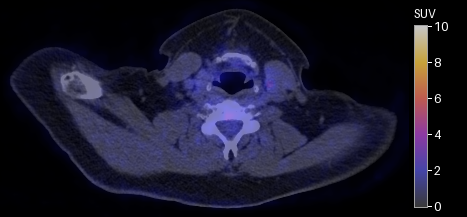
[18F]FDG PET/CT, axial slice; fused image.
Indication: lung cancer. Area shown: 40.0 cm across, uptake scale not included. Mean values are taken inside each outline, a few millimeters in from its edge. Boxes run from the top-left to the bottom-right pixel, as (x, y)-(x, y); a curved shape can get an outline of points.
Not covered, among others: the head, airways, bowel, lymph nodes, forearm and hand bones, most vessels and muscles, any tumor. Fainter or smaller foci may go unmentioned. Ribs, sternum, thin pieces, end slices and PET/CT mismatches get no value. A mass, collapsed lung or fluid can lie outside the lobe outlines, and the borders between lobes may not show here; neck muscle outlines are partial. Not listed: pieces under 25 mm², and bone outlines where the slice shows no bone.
Middle of the neck.
Outlined structures:
Right clavicle: (61, 71)-(102, 97); mean SUV 0.6
Cervical vertebra: outline (225, 101) (233, 101) (242, 107) (252, 104) (253, 108) (246, 112) (259, 113) (247, 121) (256, 121) (258, 128) (243, 132) (235, 144) (236, 154) (230, 148) (227, 159) (223, 154) (225, 143) (222, 138) (215, 132) (205, 134) (202, 131) (205, 120) (197, 115) (213, 112) (205, 108) (205, 104) (215, 106); mean SUV 2.0